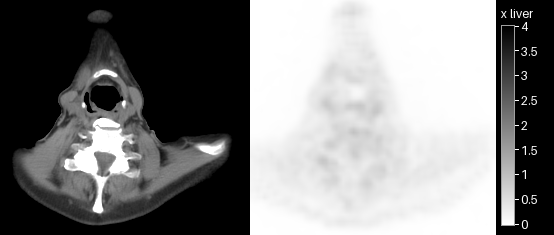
[18F]FDG PET/CT, axial view; CT on the left, PET in inverted gray scale on the right.
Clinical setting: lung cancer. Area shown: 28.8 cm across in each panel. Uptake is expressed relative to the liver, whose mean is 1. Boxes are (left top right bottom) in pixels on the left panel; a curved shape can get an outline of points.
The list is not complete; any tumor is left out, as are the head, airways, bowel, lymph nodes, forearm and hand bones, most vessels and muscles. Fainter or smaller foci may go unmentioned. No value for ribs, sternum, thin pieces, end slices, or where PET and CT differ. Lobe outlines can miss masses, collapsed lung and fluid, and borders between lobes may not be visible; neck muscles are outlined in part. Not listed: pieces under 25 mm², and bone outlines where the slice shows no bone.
The slice passes through the lower neck.
Left deep back muscles (part) (107 175 132 200): mean uptake 0.5 times the liver's. The right deep back muscles (part) are at (66 172 90 196), mean uptake 0.5 times the liver's. Left clavicle: (201 146 220 153). The vertebrae (parts of four levels) are at (95 118 118 126) and (89 123 132 145) and (80 134 86 137) and (72 141 140 171) and (64 157 94 171) and (124 167 138 177) and (93 191 102 213), mean uptake 0.7 times the liver's.